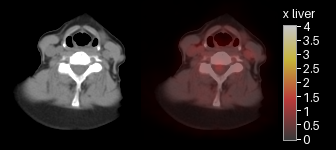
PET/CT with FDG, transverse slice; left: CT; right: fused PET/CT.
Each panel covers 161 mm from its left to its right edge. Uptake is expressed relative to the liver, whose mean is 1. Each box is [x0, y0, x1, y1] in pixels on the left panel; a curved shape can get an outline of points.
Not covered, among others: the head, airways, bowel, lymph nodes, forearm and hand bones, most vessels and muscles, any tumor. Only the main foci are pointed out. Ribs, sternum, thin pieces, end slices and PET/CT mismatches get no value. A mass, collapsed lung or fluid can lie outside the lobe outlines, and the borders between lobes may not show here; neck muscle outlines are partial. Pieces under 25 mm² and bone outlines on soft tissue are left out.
Middle of the neck.
Left deep back muscles (part): [83, 89, 94, 101]. Right deep back muscles (part) at [52, 84, 69, 99]. Cervical vertebrae (parts of three levels): [70, 52, 88, 62] and [93, 56, 100, 61] and [70, 61, 87, 64] and outline 61,63 68,65 77,76 82,75 91,65 97,64 100,66 85,76 77,91 76,81 68,73 59,71 and [72, 95, 78, 105].